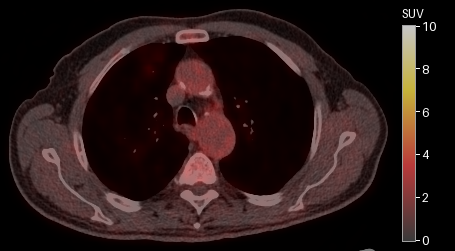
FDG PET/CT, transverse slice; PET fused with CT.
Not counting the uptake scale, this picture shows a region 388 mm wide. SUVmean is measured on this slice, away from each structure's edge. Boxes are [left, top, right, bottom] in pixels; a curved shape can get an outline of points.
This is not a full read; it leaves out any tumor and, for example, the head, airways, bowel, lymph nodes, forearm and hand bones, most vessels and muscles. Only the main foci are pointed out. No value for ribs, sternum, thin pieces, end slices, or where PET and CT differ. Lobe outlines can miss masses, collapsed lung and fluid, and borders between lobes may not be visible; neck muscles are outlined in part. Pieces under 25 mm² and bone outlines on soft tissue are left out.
Chest.
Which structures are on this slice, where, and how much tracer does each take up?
Left lower lobe, [221, 159, 286, 194], SUVmean about 0.4. The right lower lobe is at [133, 181, 168, 198]. Left upper lobe [195, 36, 312, 178]: SUVmean about 0.4. Right upper lobe, [84, 44, 188, 198], SUVmean about 0.5. The aorta is at [201, 115, 235, 158] and [176, 61, 214, 94], SUVmean about 1.8. The left deep back muscles are at [204, 201, 238, 223], SUVmean about 0.9. The right deep back muscles are at [158, 201, 194, 225], SUVmean about 0.8. Left scapula: outline 347,131 353,132 355,136 338,151 333,170 320,183 305,192 300,208 291,210 290,208 306,188 317,183 330,170 340,136. Right scapula at outline 48,148 53,149 58,156 63,180 86,201 98,207 110,223 93,218 93,207 65,186 59,177 57,166 45,159 42,154 42,151. The sternum is at [176, 29, 208, 43]. Vertebra [181, 153, 215, 183] and [181, 190, 217, 212]: SUVmean about 1.9. Right ribs at [90, 49, 126, 94] and [75, 135, 86, 169] and [176, 179, 180, 184] and [107, 193, 140, 211]. Left ribs: [267, 44, 300, 75] and [310, 106, 320, 158] and [246, 193, 278, 205].